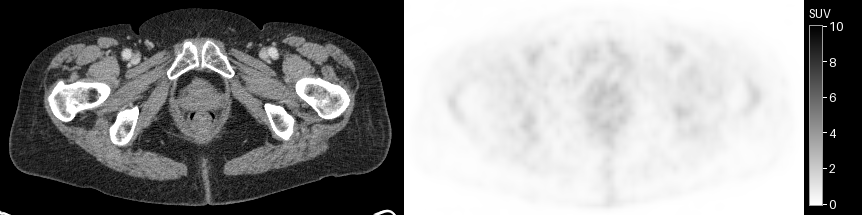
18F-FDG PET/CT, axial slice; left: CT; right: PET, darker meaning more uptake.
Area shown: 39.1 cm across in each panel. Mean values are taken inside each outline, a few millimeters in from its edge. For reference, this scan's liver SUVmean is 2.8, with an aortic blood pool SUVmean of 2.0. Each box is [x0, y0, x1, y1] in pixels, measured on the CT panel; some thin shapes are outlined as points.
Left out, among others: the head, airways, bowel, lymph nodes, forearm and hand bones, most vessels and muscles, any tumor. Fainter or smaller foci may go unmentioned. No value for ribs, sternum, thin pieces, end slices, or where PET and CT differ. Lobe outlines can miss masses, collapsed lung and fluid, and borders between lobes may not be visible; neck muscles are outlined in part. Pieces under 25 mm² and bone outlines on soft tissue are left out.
Pelvis.
[{"structure": "right femoral artery", "location": "[122, 49, 130, 57]"}, {"structure": "left gluteus maximus", "location": "[228, 126, 338, 176]", "uptake": "mean SUV 0.5"}, {"structure": "right gluteus maximus", "location": "outline 68,126 92,130 119,149 172,161 183,167 183,173 156,179 116,170 73,142 63,131", "uptake": "mean SUV 0.6"}, {"structure": "left iliopsoas muscle", "location": "[284, 55, 310, 76]", "uptake": "mean SUV 0.9"}, {"structure": "right iliopsoas muscle", "location": "[90, 57, 118, 77]", "uptake": "mean SUV 1.1"}, {"structure": "left pubis", "location": "[202, 41, 233, 77]", "uptake": "mean SUV 1.5"}, {"structure": "left ischium", "location": "[265, 104, 293, 139]", "uptake": "mean SUV 1.3"}, {"structure": "right ischium", "location": "[110, 107, 138, 145]", "uptake": "mean SUV 1.4"}, {"structure": "right pubis", "location": "[167, 41, 198, 79]", "uptake": "mean SUV 1.5"}, {"structure": "left femur", "location": "[295, 77, 349, 118]", "uptake": "mean SUV 0.7"}, {"structure": "right femur", "location": "[49, 81, 110, 121]", "uptake": "mean SUV 0.6"}]